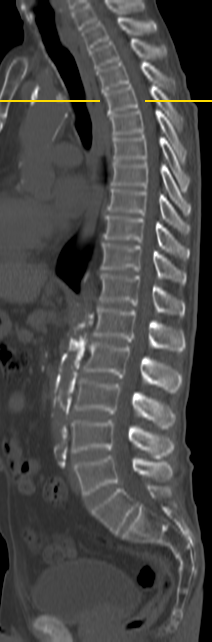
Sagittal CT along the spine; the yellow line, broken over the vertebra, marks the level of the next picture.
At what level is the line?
Level: T5.
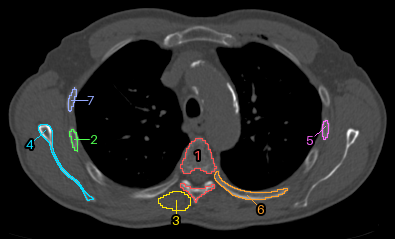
Transverse CT slice, bone window.
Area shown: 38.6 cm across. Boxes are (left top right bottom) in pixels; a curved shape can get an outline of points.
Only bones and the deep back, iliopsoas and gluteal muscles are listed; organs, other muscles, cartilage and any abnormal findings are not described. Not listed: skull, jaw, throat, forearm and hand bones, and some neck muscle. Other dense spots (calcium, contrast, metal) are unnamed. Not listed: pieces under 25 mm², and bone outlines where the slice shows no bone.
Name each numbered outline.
1: T5 vertebra
2: right 4th rib
3: right deep back muscles
4: right scapula
5: left 4th rib
6: left 6th rib
7: right 3rd rib
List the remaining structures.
Part of T6: (182 180 190 185) and (205 181 213 185)
Left 2nd rib: (274 44 299 65)
Left 3rd rib: (319 86 328 105)
Left 5th rib: (303 149 318 173)
Right 2nd rib: (101 40 130 60)
Right 5th rib: (86 163 105 183)
Right 6th rib: outline 176,175 178,177 177,180 164,191 150,197 134,196 137,192 160,186
Sternum: (175 25 228 44)
Left scapula: outline 349,128 357,130 358,135 348,148 340,165 310,191 305,205 295,205 302,201 311,187 341,160 346,145 346,132
Left deep back muscles: (202 192 234 213)